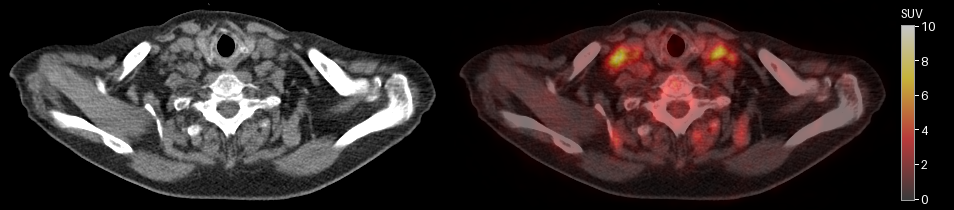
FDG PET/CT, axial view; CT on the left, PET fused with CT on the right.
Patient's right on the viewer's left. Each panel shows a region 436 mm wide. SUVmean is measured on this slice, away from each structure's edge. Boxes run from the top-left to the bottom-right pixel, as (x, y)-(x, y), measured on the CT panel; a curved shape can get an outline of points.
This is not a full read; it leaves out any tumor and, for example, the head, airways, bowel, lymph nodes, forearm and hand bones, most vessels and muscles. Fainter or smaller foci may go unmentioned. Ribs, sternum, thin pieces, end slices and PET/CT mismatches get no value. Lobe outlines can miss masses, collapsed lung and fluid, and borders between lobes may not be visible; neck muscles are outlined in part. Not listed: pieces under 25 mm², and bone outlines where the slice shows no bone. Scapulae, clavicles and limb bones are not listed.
Level of the thoracic inlet.
| Structure | Location | Uptake |
|---|---|---|
| left deep back muscles | (237, 122)-(266, 157) | SUVmean 1.9 |
| right deep back muscles | (193, 124)-(223, 158) | SUVmean 1.2 |
| vertebrae (parts of three levels) | (208, 74)-(257, 96) and outline (212, 94) (222, 98) (214, 103) (214, 109) (226, 120) (238, 113) (240, 101) (232, 98) (240, 95) (243, 100) (268, 98) (273, 106) (254, 109) (239, 123) (234, 133) (226, 137) (216, 123) (206, 119) (199, 109) (191, 108) (191, 104) (210, 100) and (188, 126)-(199, 134) | SUVmean 2.8 |
| right rib | (174, 98)-(189, 109) | - |
| left rib | (270, 97)-(280, 104) | - |
There is a focus of increased uptake in the lower neck, right of the midline (peak SUV 8.3 in this picture), at (157, 46)-(190, 69). There is a focus of increased uptake in the lower neck, left of the midline (peak SUV 7.3 in this picture), at (258, 43)-(284, 63).